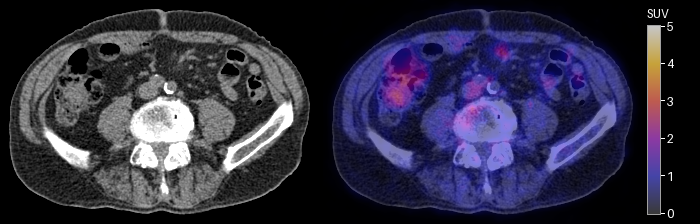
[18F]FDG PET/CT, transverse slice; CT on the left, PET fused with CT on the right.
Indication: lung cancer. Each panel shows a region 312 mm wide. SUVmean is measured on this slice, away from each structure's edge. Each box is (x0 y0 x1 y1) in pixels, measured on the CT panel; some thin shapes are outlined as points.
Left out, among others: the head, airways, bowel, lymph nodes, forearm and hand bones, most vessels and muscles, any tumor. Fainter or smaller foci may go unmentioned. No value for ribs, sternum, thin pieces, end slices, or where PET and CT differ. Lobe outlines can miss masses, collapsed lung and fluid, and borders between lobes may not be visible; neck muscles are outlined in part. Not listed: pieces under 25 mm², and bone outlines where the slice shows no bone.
Lower abdomen, at the iliac crests.
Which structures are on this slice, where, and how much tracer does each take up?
[{"structure": "left common iliac artery", "location": "(165 81 176 93)"}, {"structure": "right common iliac artery", "location": "(149 74 164 87)"}, {"structure": "IVC", "location": "(140 83 156 97)"}, {"structure": "left paraspinal muscles", "location": "(171 166 219 205)", "uptake": "mean SUV 0.7"}, {"structure": "right paraspinal muscles", "location": "(97 165 157 205)", "uptake": "mean SUV 0.7"}, {"structure": "left psoas muscle", "location": "(198 100 231 139)", "uptake": "mean SUV 0.8"}, {"structure": "right psoas muscle", "location": "(100 97 130 140)", "uptake": "mean SUV 1.0"}, {"structure": "left iliac bone", "location": "outline 283,101 291,103 293,117 290,125 242,162 228,171 223,170 228,148 258,132", "uptake": "mean SUV 0.9"}, {"structure": "right iliac bone", "location": "outline 43,124 74,148 87,151 87,168 71,164 58,154 43,133", "uptake": "mean SUV 0.7"}, {"structure": "vertebrae (parts of two levels)", "location": "(131 98 193 140) and (131 143 151 164) and (169 143 190 164) and (142 152 156 167) and (165 152 182 170) and (162 178 167 193)", "uptake": "mean SUV 1.2"}]